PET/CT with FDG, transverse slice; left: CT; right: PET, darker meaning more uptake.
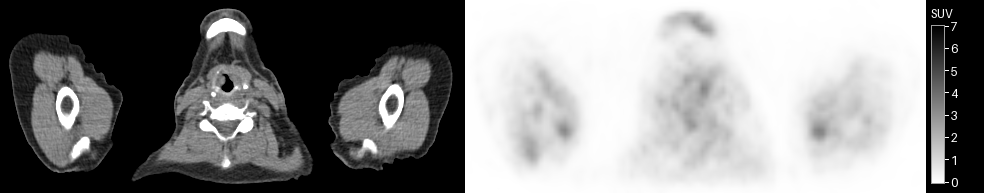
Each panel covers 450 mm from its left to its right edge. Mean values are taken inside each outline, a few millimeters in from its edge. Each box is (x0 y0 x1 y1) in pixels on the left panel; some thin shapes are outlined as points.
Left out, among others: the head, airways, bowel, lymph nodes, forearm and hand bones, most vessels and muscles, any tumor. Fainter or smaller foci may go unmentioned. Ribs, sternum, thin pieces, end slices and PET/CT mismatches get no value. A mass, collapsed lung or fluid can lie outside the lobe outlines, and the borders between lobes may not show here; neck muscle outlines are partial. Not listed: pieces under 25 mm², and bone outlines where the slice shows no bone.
Level of the lower cervical spine.
The left paraspinal muscles (part) are at (232 136 257 160), mean SUV 1.5. Right paraspinal muscles (part), (192 138 217 158), mean SUV 1.2. Left humerus (379 84 403 129): mean SUV 1.4. Right humerus (56 86 78 130): mean SUV 1.3. The left scapula is at (362 140 375 152). Right scapula at (71 137 88 158). Cervical vertebrae (parts of two levels) (200 101 256 120) and (233 118 252 134) and (200 119 217 134): mean SUV 2.2.
There is a focus of increased uptake in the left arm or shoulder (SUV up to 3.4 here), at (349 126 359 136).